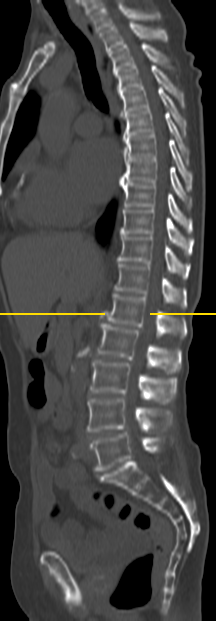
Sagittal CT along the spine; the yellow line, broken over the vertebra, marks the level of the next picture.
The slice is at L1.
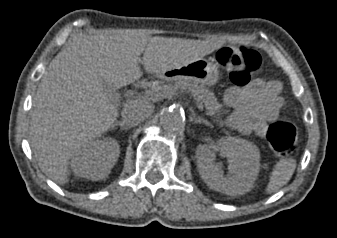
Transverse CT slice, soft-tissue window.
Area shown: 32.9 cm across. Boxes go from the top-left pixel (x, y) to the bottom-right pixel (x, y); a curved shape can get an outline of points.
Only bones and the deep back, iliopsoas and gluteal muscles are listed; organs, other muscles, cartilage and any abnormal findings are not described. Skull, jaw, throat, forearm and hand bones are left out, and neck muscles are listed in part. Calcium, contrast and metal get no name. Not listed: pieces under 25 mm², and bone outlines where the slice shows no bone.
Labeled structures:
- L1 vertebra: (120, 135) to (191, 195)
- Left 8th rib: (297, 86) to (302, 95)
- Left 9th rib: (304, 108) to (312, 122)
- Left 10th rib: (301, 150) to (310, 167)
- Left 11th rib: (266, 191) to (282, 202)
- Left 12th rib: (211, 203) to (236, 210)
- Right 8th rib: (32, 65) to (40, 79)
- Right 9th rib: (24, 96) to (31, 109)
- Right 10th rib: (23, 140) to (29, 158)
- Right 11th rib: (47, 180) to (63, 195)
- Right 12th rib: (89, 193) to (106, 198)
- Left deep back muscles: (158, 193) to (213, 218)
- Right deep back muscles: (97, 189) to (148, 215)
- Left psoas: (180, 159) to (188, 175)
- Right psoas: (124, 152) to (130, 170)